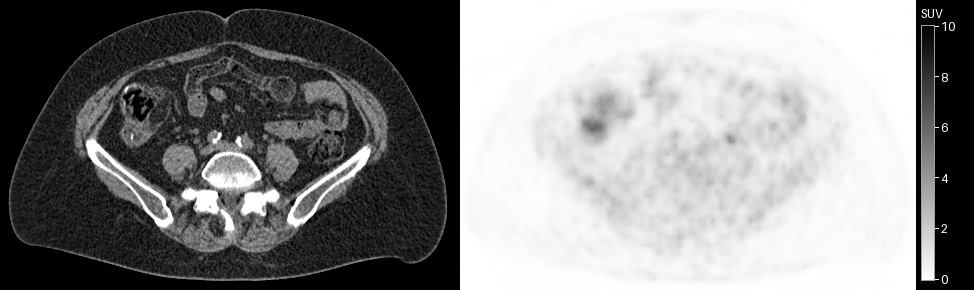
18F-FDG PET/CT, axial slice; CT on the left, PET in inverted gray scale on the right.
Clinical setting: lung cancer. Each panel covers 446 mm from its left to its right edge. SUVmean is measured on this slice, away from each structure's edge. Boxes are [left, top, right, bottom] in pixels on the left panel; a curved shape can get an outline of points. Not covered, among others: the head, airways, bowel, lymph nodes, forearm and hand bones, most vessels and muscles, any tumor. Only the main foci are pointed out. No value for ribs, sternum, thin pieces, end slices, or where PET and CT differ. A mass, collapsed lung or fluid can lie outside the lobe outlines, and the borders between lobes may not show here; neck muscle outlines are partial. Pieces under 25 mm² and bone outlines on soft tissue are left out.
Level of the iliac crests.
Outlined structures:
- Left common iliac artery: [236, 135, 255, 148]
- Right common iliac artery: [207, 131, 219, 143]
- Left iliac vein: [216, 141, 246, 151]
- Right common iliac vein: [200, 144, 213, 156]
- Left deep back muscles: [240, 217, 286, 251]; SUVmean about 0.9
- Right deep back muscles: [176, 212, 226, 250]; SUVmean about 1.2
- Left gluteus medius: [325, 187, 347, 203]
- Right gluteus medius: [93, 167, 136, 203]; SUVmean about 0.9
- Left psoas: [265, 143, 295, 179]; SUVmean about 1.6
- Right psoas: [164, 146, 195, 176]; SUVmean about 1.4
- Left ilium: outline 365,144 370,146 366,163 325,193 315,211 303,223 296,226 288,223 288,214 297,197 335,171; SUVmean about 1.6
- Right ilium: outline 90,137 95,138 125,171 164,198 172,223 160,228 126,183 93,162 87,151; SUVmean about 1.7
- Sacrum: [182, 187, 215, 203] and [248, 189, 278, 205]
- Vertebra: [202, 152, 259, 186] and [242, 200, 258, 213] and [200, 201, 216, 213]; SUVmean about 2.0
There is also increased uptake at [123, 119, 144, 134] (peak SUV 6.0 in this picture), outside the named organs.